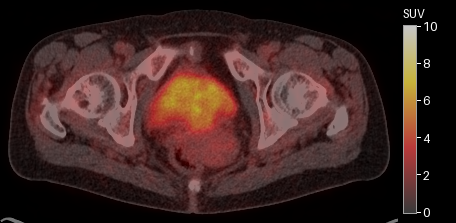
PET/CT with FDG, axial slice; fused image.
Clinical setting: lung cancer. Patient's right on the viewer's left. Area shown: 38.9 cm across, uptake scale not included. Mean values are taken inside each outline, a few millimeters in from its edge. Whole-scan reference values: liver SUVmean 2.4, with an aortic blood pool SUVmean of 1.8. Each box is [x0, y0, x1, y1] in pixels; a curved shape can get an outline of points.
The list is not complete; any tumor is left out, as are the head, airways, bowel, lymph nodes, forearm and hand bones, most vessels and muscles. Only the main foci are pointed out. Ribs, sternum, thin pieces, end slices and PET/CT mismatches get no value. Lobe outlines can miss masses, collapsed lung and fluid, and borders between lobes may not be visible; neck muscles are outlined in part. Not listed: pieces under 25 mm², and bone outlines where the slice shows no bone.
Pelvis.
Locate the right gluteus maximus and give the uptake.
Outline 37,134 61,144 89,148 124,164 155,171 170,182 172,192 165,195 86,167 47,160 37,150; SUVmean about 0.7.
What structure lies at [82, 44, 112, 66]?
Right iliopsoas, SUVmean about 0.8.
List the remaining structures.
Left femur: [272, 71, 348, 135]; SUVmean about 0.9
Left acetabulum, superior pubic ramus and ischium: outline 230,50 238,51 261,70 270,73 266,103 289,114 297,122 272,144 261,149 258,149 261,136 256,103 258,90 252,81 234,78 222,55; SUVmean about 1.3
Coccyx or lowest sacrum: [188, 179, 200, 190]
Right acetabulum, superior pubic ramus and ischium: outline 159,45 178,48 184,53 170,62 158,80 151,80 146,75 137,77 133,143 132,146 122,146 113,140 99,121 117,105 124,107 127,104 124,76 135,70; SUVmean about 1.4
Urinary bladder: [147, 63, 235, 127]; peak SUV 7.1 in this picture
Left iliopsoas: [278, 44, 317, 69]; SUVmean about 0.9
Right femoral artery: [114, 42, 123, 52]
Left femoral artery: [270, 41, 280, 50]
Left gluteus maximus: outline 351,131 358,133 358,146 347,160 308,167 241,192 218,193 214,190 216,182 224,176 332,141; SUVmean about 0.7
Left femoral vein: [258, 45, 270, 58]
Right femur: [40, 71, 120, 136]; SUVmean about 1.1
Right femoral vein: [122, 44, 133, 53]